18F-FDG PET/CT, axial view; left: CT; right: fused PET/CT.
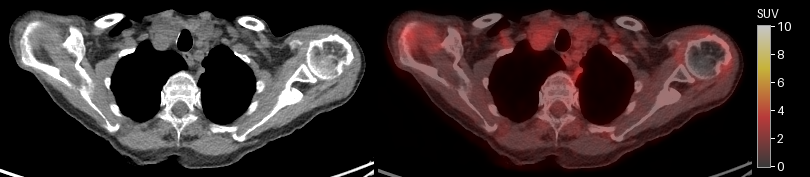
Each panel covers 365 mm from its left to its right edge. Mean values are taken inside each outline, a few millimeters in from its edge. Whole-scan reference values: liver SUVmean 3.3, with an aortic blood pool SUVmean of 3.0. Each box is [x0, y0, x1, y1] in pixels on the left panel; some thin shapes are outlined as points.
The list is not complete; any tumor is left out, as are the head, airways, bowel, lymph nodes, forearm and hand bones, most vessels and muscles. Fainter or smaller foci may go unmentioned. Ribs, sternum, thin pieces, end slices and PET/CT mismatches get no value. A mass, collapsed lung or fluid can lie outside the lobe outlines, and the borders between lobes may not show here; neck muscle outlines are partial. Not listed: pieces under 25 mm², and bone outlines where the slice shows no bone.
Chest.
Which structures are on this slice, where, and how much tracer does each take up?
Left upper lobe, [198, 47, 254, 122], SUVmean about 0.5, well below the liver. Right upper lobe [112, 42, 185, 119]: SUVmean about 0.5, well below the liver. Left thyroid lobe: [185, 22, 197, 33]. Right thyroid lobe at [174, 21, 184, 29]. Left deep back muscles, [183, 121, 205, 140], SUVmean about 1.6. Right deep back muscles [149, 120, 174, 140]: SUVmean about 1.4. The left clavicle is at [239, 17, 263, 31]. The right clavicle is at [95, 14, 121, 28]. The left humerus is at [307, 36, 352, 79], SUVmean about 0.5. Left scapula, outline 302,64 306,64 315,77 314,81 293,82 292,86 302,93 302,98 282,107 245,138 237,139 235,133 241,135 270,112 287,80, SUVmean about 1.1. The right scapula is at outline 71,27 78,28 81,33 83,48 79,64 93,83 91,99 111,125 118,125 114,130 109,129 83,99 81,88 87,82 76,68 75,56 60,45 69,36 and outline 33,22 41,22 47,32 34,50 34,56 56,68 72,86 24,59 22,37, SUVmean about 2.1. The vertebrae (parts of two levels) are at [164, 71, 196, 93] and outline 180,95 193,95 192,105 197,116 188,120 179,134 169,119 157,114 166,107 167,96, SUVmean about 1.6. Right ribs: [119, 50, 134, 57] and [105, 79, 110, 88] and [161, 93, 164, 104] and [111, 105, 122, 116]. Left ribs at [235, 53, 248, 62] and [256, 82, 262, 92] and [196, 93, 200, 105] and [247, 103, 255, 113] and [213, 127, 232, 131].